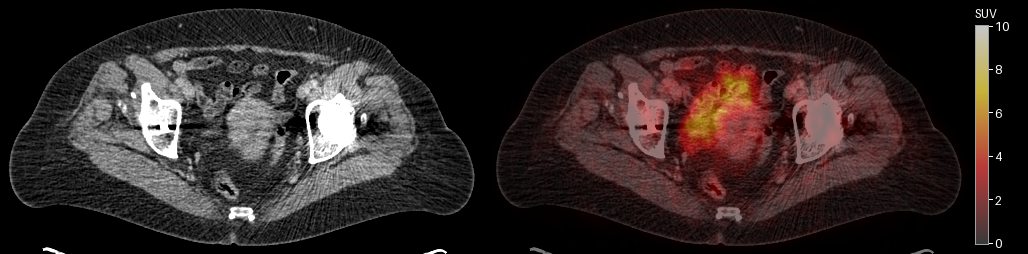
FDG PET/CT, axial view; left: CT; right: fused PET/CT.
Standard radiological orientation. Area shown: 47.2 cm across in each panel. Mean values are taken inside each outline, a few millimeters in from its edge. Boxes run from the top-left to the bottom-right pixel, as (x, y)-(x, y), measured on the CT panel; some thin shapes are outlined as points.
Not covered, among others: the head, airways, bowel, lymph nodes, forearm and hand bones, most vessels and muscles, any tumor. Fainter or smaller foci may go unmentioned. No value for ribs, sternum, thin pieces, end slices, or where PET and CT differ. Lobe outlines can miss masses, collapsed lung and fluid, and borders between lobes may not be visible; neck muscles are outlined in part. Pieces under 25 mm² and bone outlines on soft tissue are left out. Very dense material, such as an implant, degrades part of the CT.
Pelvic level.
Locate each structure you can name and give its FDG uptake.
Left iliac artery at (308, 79)-(318, 87). Right iliac artery: (176, 77)-(184, 86). The left iliac vein is at (298, 83)-(309, 98). Right iliac vein at (182, 82)-(193, 99). Left gluteus maximus, outline (387, 153) (400, 156) (392, 172) (348, 184) (289, 215) (270, 215) (270, 208) (278, 200) (314, 174) (368, 154), SUVmean 0.9. The right gluteus maximus is at outline (84, 140) (120, 148) (160, 165) (209, 200) (212, 215) (196, 215) (170, 206) (126, 179) (105, 172) (88, 158) (82, 146), SUVmean 0.9. Left gluteus medius at (390, 137)-(404, 146). The right gluteus medius is at (81, 96)-(132, 142) and (97, 79)-(104, 93), SUVmean 0.8. Left gluteus minimus at (367, 96)-(375, 112). Right gluteus minimus at (114, 82)-(124, 104) and (136, 131)-(141, 138). Left iliopsoas, (313, 65)-(361, 96), SUVmean 1.0. Right iliopsoas (133, 60)-(180, 99): SUVmean 1.2. Left hip bone (305, 93)-(354, 162): SUVmean 1.0. Right hip bone (139, 83)-(181, 158): SUVmean 1.6. Sacrum at (230, 207)-(253, 219).
There is also increased uptake at (200, 106)-(229, 132), (237, 77)-(259, 93) and (235, 91)-(243, 100) (brightest of these: peak SUV 6.8 in this picture).